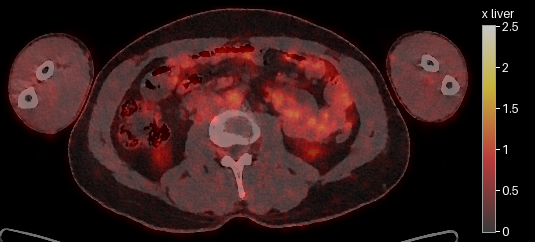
FDG PET/CT, transverse slice; PET fused with CT.
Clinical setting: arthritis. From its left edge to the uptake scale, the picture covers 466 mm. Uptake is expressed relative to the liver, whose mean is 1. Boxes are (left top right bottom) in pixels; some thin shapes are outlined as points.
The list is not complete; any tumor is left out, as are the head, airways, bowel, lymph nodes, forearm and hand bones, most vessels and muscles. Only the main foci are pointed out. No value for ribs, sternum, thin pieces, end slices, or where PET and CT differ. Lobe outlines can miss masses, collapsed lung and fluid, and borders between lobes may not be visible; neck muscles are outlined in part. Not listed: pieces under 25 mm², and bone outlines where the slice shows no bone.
The slice passes through the abdomen.
Aorta, (224 88 243 104), about 1.1 x liver. IVC (198 96 222 113): about 0.6 x liver. Left paraspinal muscles, (245 163 304 209), about 0.2 x liver. Right paraspinal muscles (169 167 234 211): about 0.2 x liver. Left psoas muscle (262 115 282 152): about 0.2 x liver. Right psoas muscle (186 121 210 157): about 0.2 x liver. The vertebra is at outline 244,154 249,155 251,165 244,165 242,169 242,187 245,194 241,197 235,174 231,168 223,167 221,160 228,157 237,163.